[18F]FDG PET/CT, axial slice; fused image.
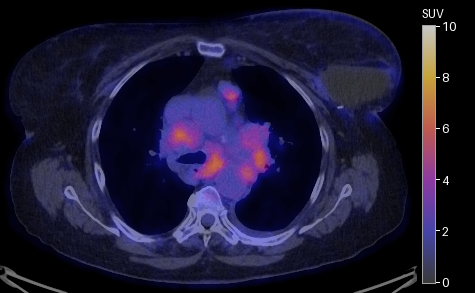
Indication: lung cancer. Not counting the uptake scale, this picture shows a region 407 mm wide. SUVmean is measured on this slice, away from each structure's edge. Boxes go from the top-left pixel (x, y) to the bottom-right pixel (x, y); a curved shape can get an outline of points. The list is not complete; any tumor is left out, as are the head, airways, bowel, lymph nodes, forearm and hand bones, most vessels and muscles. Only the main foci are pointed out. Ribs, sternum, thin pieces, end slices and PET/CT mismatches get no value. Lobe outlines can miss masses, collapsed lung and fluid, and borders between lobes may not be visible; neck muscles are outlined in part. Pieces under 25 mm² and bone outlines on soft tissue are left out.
The slice passes through the chest.
| Structure | Location | Uptake |
|---|---|---|
| lower lobe of the left lung | (235, 189) to (307, 233) | mean SUV 0.6 |
| lower lobe of the right lung | (109, 186) to (193, 233) | mean SUV 0.5 |
| upper lobe of the left lung | (232, 66) to (321, 197) | mean SUV 0.5 |
| upper lobe of the right lung | (100, 57) to (202, 191) | mean SUV 0.5 |
| aorta | (192, 95) to (225, 133) and (215, 164) to (250, 199) | mean SUV 2.2 outside the focus |
| pulmonary artery | (229, 138) to (252, 163) | - |
| left paraspinal muscles | (210, 235) to (239, 254) | mean SUV 1.0 |
| right paraspinal muscles | (173, 235) to (201, 253) | mean SUV 1.1 |
| left scapula | (300, 184) to (351, 232) | - |
| right scapula | (65, 186) to (119, 234) | - |
| sternum | (197, 41) to (223, 56) | - |
| vertebrae (parts of two levels) | (191, 186) to (222, 213) and (177, 212) to (203, 242) and (211, 214) to (236, 243) and (203, 235) to (209, 245) | mean SUV 2.4 |
| right ribs | (109, 65) to (142, 98) and (92, 120) to (100, 141) and (95, 164) to (104, 192) and (172, 209) to (194, 237) and outline (113, 217) (133, 231) (155, 240) (150, 242) (134, 240) (117, 225) | - |
| left ribs | (288, 79) to (314, 109) and (320, 128) to (328, 150) and (310, 176) to (323, 204) and outline (223, 211) (237, 230) (252, 238) (269, 238) (293, 231) (284, 240) (273, 245) (245, 243) (238, 240) (223, 224) (220, 216) | - |
There is a focus of increased uptake in the chest, near the midline, next to the aorta (SUV up to 6.5 here), at (198, 150) to (223, 177). A focus of increased uptake lies in the chest, right of the midline, at (171, 126) to (194, 145); SUV up to 6.4 here. There is a focus of increased uptake in the chest, left of the midline, next to the upper lobe of the left lung and the pulmonary artery (SUV up to 6.3 here), at (249, 140) to (266, 169). There is a focus of increased uptake at the edge of the aorta (SUV up to 5.2 here), at (242, 167) to (252, 179).